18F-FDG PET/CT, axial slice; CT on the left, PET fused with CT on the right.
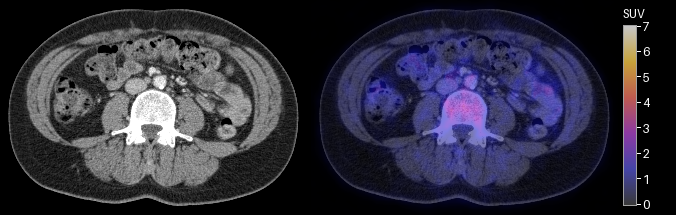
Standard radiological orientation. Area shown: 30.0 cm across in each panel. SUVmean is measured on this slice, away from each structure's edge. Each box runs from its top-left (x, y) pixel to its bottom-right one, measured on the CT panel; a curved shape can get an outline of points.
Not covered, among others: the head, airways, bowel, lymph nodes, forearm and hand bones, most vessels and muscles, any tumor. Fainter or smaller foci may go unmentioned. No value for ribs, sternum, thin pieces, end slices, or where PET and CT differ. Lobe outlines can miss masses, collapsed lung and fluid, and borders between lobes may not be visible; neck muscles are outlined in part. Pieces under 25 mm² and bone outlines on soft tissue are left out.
Abdomen.
Aorta at (153, 75) to (165, 88). Inferior vena cava, (125, 78) to (145, 93), SUVmean 1.4. The left deep back muscles are at (157, 144) to (213, 183), SUVmean 0.7. Right deep back muscles (86, 140) to (145, 182): SUVmean 0.7. Left psoas (177, 97) to (202, 133): SUVmean 0.7. Right psoas (102, 94) to (128, 128): SUVmean 0.9. Vertebra (113, 91) to (192, 146): SUVmean 2.3.